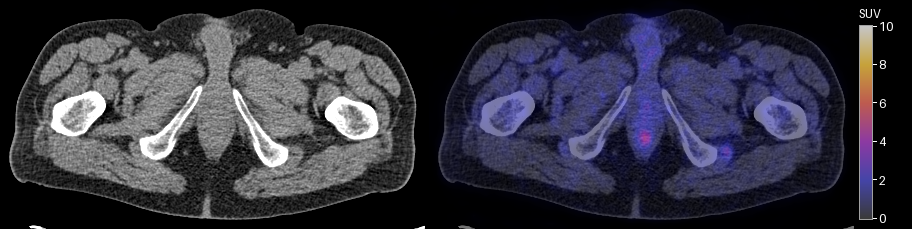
PET/CT with FDG, axial view; CT on the left, PET fused with CT on the right.
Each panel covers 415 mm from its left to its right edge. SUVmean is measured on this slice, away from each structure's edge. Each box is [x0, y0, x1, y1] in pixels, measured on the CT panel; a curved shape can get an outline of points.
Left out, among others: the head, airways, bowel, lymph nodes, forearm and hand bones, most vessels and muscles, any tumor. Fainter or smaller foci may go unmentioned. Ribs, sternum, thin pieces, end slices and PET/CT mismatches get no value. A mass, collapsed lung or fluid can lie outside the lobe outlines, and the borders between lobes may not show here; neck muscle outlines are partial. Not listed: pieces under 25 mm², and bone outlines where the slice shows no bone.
The slice passes through the pelvis.
Left gluteus maximus [237, 144, 383, 197]: SUVmean about 0.6. Right gluteus maximus, [42, 136, 183, 191], SUVmean about 0.6. Left iliopsoas [321, 83, 338, 100]: SUVmean about 0.9. Right iliopsoas [96, 75, 115, 94]: SUVmean about 1.2. The left inferior pubic (ischiopubic) ramus and ischium are at outline 233,89 241,95 259,128 274,143 286,147 287,157 283,163 268,166 262,162 254,148 250,130 234,102, SUVmean about 1.1. Right inferior pubic (ischiopubic) ramus and ischium, outline 199,86 201,92 176,130 169,154 161,159 151,159 143,154 140,138 161,132, SUVmean about 0.8. The left femur is at [325, 96, 377, 138], SUVmean about 1.1. The right femur is at [52, 91, 105, 136], SUVmean about 1.3.
There is increased uptake outside the named organs at [214, 134, 218, 141] (peak SUV 4.5 in this picture).